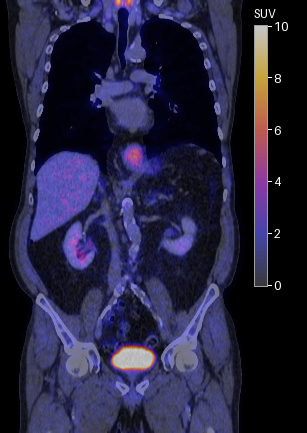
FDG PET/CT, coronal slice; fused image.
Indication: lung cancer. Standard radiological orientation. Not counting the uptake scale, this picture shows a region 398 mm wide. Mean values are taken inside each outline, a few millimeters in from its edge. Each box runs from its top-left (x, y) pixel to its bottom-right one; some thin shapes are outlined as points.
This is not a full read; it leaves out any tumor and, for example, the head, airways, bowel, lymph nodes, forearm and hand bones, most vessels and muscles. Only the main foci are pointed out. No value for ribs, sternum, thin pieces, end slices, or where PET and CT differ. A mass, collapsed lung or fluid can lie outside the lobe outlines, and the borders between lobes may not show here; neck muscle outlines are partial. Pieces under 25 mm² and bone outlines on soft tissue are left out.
The plane lies in the middle of the trunk.
On this slice:
- Left adrenal: (145, 199) to (156, 205)
- Right adrenal: (98, 182) to (103, 192)
- Bladder: (110, 347) to (155, 372); peak above the display maximum of SUV 10
- Left kidney: (162, 217) to (194, 254); mean SUV 2.1
- Right kidney: (63, 221) to (93, 269); mean SUV 2.5
- Liver: (31, 152) to (98, 241); mean SUV 2.2
- Lower lobe of the left lung: (144, 82) to (221, 162); mean SUV 0.3
- Lower lobe of the right lung: (35, 112) to (111, 171); mean SUV 0.3
- Middle lobe of the right lung: (40, 92) to (103, 119); mean SUV 0.3
- Upper lobe of the left lung: (140, 17) to (206, 108); mean SUV 0.3
- Upper lobe of the right lung: (45, 21) to (114, 98); mean SUV 0.3
- Stomach with its contents: (145, 167) to (149, 170)
- Left lobe of the thyroid: (128, 0) to (136, 25)
- Right lobe of the thyroid: (112, 9) to (116, 20)
- Left atrium: (111, 97) to (147, 128); mean SUV 1.2
- Aorta: (121, 199) to (140, 256) and (125, 47) to (145, 59); mean SUV 1.5
- Left iliac artery: outline (130, 281) (144, 292) (147, 301) (150, 302) (150, 306) (142, 303) (139, 296) (132, 291) and (151, 311) to (161, 325)
- Right iliac artery: outline (121, 279) (124, 279) (123, 290) (110, 308) (107, 308) (103, 313) (100, 323) (97, 325) (99, 315) (106, 308) (114, 289)
- Left external iliac vein: (160, 326) to (166, 340)
- Right iliac vein: (94, 326) to (101, 338)
- Right common iliac vein: (109, 281) to (116, 290)
- IVC: (101, 199) to (119, 278)
- Portal or splenic vein: (158, 193) to (166, 198)
- Pulmonary artery: (99, 71) to (147, 95); mean SUV 1.5
- Left gluteus medius: (211, 298) to (227, 350); mean SUV 1.2
- Right gluteus medius: (31, 317) to (45, 353); mean SUV 1.2
- Left gluteus minimus: (200, 309) to (213, 357); mean SUV 1.0
- Right gluteus minimus: (40, 309) to (56, 353); mean SUV 1.1
- Left iliopsoas muscle: outline (151, 279) (159, 281) (164, 287) (173, 312) (176, 315) (179, 311) (192, 306) (201, 292) (205, 291) (199, 308) (192, 315) (180, 335) (171, 340) (167, 338) (163, 322) (157, 314) (151, 301) (151, 296) (148, 293) (148, 281) and (189, 364) to (204, 391); mean SUV 1.0
- Right iliopsoas muscle: (52, 292) to (98, 342) and (59, 377) to (72, 395); mean SUV 0.9
- Left iliac bone and acetabulum: outline (211, 283) (214, 283) (217, 287) (218, 293) (203, 313) (200, 327) (197, 330) (194, 348) (183, 348) (179, 351) (176, 361) (176, 358) (173, 358) (171, 368) (169, 366) (165, 370) (161, 361) (163, 352) (169, 343) (186, 331) (188, 324) (202, 305); mean SUV 1.3
- Left pubis: (135, 379) to (147, 395); mean SUV 1.5
- Right iliac bone and acetabulum: outline (40, 292) (76, 341) (94, 345) (100, 362) (97, 372) (93, 370) (90, 372) (90, 366) (87, 363) (85, 365) (83, 359) (64, 350) (64, 345) (57, 335) (55, 324) (49, 313) (38, 305) (36, 301); mean SUV 1.2
- Right pubis: (116, 381) to (128, 395); mean SUV 1.4
- Left clavicle: (154, 0) to (162, 5)
- Right clavicle: (81, 0) to (89, 5)
- Left femur: (175, 351) to (197, 372) and (206, 427) to (213, 432); mean SUV 0.5
- Right femur: (66, 354) to (87, 376); mean SUV 0.5
- Right ribs: (77, 17) to (89, 21) and (60, 26) to (69, 31) and (50, 36) to (58, 40) and (46, 45) to (51, 53) and (45, 62) to (49, 70) and (41, 82) to (47, 93) and (37, 105) to (42, 117) and (34, 129) to (39, 140) and (31, 159) to (34, 170) and (28, 193) to (32, 203)
- Left ribs: (159, 15) to (172, 20) and (181, 22) to (190, 27) and (193, 32) to (199, 36) and (200, 43) to (205, 50) and (204, 60) to (209, 68) and (209, 81) to (214, 91) and (214, 103) to (219, 113) and (217, 127) to (222, 138) and (222, 156) to (225, 166) and (223, 189) to (225, 200)
On PET there is increased uptake at (70, 240) to (75, 243), in or next to the right kidney (SUV up to 4.4 here).
There is a focus of increased uptake in the lower neck, near the midline, next to the left lobe of the thyroid (SUV up to 9.1 here), at (114, 0) to (133, 6).